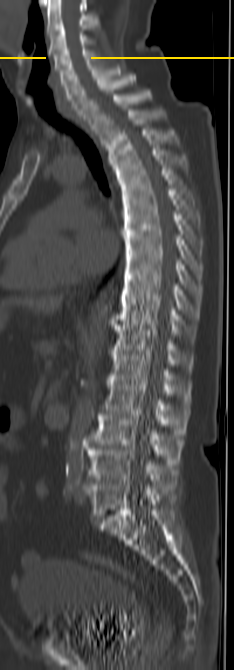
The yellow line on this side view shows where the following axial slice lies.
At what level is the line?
The line runs through the body of C4.
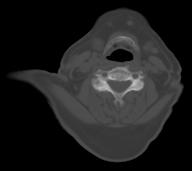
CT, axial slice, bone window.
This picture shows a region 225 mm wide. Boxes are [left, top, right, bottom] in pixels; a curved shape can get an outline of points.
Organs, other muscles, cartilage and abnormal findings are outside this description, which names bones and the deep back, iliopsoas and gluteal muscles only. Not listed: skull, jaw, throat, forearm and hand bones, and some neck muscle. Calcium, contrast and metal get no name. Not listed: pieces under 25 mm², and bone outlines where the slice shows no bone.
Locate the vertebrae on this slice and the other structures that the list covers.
[{"structure": "C4", "location": "outline 116,67 126,67 131,72 140,71 144,76 140,89 129,90 121,97 121,106 118,103 114,105 115,97 110,91 97,89 107,84 113,91 121,93 132,82 129,79 106,79 106,72 102,72 101,77 95,75 98,70 108,71"}, {"structure": "part of C5", "location": "[92, 78, 106, 88]"}]